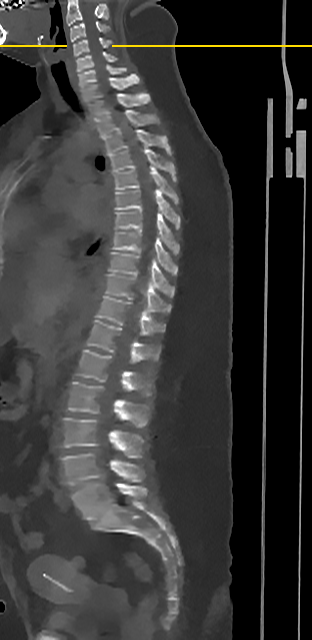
Sagittal CT along the spine; the yellow line, broken over the vertebra, marks the level of the next picture.
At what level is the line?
The line runs through the body of C4.
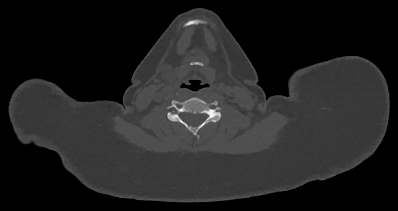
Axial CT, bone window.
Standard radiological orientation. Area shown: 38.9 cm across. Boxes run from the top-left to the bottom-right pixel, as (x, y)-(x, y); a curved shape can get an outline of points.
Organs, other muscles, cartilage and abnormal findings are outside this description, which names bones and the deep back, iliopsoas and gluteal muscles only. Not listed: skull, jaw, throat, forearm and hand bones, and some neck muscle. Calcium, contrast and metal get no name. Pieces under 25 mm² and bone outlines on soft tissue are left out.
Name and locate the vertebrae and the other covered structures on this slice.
C4 vertebra: (179, 98)-(221, 114) and (167, 112)-(221, 134) and (168, 101)-(176, 108)